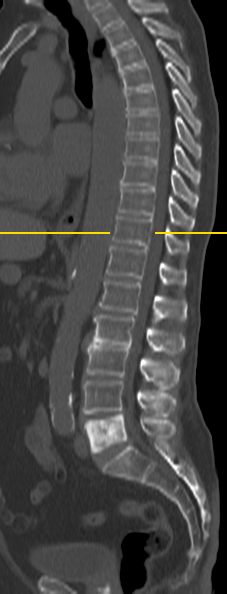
Sagittal CT along the spine; the yellow line, broken over the vertebra, marks the level of the next picture.
Level: T11.
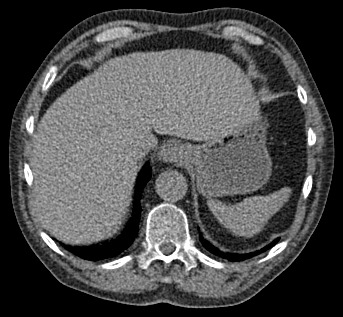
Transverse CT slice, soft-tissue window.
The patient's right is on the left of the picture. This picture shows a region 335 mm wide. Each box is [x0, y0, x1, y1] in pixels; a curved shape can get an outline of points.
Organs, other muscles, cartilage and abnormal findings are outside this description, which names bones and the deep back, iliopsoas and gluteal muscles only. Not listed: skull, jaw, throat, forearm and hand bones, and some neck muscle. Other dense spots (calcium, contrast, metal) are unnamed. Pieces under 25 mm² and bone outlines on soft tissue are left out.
On this slice:
T11 vertebra: [139, 203, 195, 270]
Left 7th rib: [298, 87, 306, 102]
Left 8th rib: [308, 129, 314, 144]
Left 9th rib: [303, 176, 311, 198]
Left 10th rib: [257, 242, 286, 263]
Left 11th rib: [190, 243, 223, 267]
Right 7th rib: [42, 67, 55, 89]
Right 8th rib: [27, 117, 33, 132]
Right 9th rib: [24, 164, 32, 186]
Right 10th rib: [41, 233, 64, 255]
Right 11th rib: [102, 256, 130, 268]
Left deep back muscles: [173, 267, 233, 293]
Right deep back muscles: [96, 265, 161, 289]